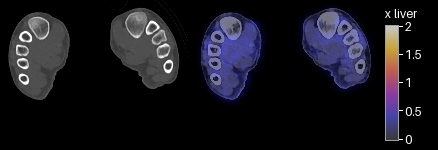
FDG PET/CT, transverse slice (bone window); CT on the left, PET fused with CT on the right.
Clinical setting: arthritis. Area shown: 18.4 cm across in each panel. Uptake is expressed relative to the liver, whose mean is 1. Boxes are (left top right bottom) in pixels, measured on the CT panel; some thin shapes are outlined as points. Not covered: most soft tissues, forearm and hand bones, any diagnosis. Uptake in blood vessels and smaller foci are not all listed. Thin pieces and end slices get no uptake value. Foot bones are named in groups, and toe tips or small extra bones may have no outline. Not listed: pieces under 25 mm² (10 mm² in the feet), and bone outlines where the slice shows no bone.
Ankle or foot level.
Anatomy and uptake:
- Left metatarsal bones: (125 12 173 74); mean uptake 0.1 times the liver's
- Right metatarsal bones: (14 17 49 85); mean uptake 0.1 times the liver's